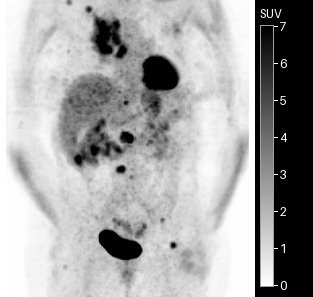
MIP of an FDG PET scan, anterior view, shoulders to thighs, in inverted gray scale.
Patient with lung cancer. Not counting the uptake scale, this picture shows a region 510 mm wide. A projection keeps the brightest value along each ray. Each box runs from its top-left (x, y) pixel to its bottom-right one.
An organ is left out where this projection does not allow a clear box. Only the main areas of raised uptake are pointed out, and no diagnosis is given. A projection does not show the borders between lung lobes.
Heart, (111, 47) to (181, 93), peak above the display maximum of SUV 7. The liver is at (58, 73) to (151, 155), around SUV 3.5 as projected. Stomach with its contents, (103, 84) to (167, 137), peak above the display maximum of SUV 7. The right kidney is at (76, 112) to (111, 165), peak above the display maximum of SUV 7. Left kidney (138, 115) to (173, 164): SUV up to 5.7 here. Bladder (97, 229) to (145, 261): peak above the display maximum of SUV 7.
Focal uptake over the spine, at (118, 130) to (134, 144): peak above the display maximum of SUV 7. Increased uptake in the chest, right of the midline covers (90, 13) to (130, 62) (peak above the display maximum of SUV 7). There is a focus of increased uptake over the spine (peak above the display maximum of SUV 7), at (115, 164) to (126, 174). A focus of increased uptake lies over the left femur, at (170, 242) to (177, 249); peak above the display maximum of SUV 7. There is a focus of increased uptake over the spine (peak above the display maximum of SUV 7), at (123, 100) to (129, 105). There is a focus of increased uptake in the lower neck or upper chest, right of the midline (SUV up to 6.5 here), at (85, 5) to (93, 13).
Further increased uptake at (71, 140) to (124, 167), (157, 121) to (169, 133), (121, 223) to (130, 230), (135, 230) to (140, 237), (141, 223) to (146, 230) and (116, 220) to (121, 225) (brightest of these: peak above the display maximum of SUV 7) lies outside the named organs, though on this projection it may overlap them.